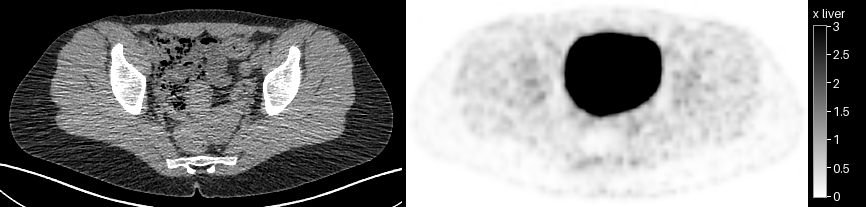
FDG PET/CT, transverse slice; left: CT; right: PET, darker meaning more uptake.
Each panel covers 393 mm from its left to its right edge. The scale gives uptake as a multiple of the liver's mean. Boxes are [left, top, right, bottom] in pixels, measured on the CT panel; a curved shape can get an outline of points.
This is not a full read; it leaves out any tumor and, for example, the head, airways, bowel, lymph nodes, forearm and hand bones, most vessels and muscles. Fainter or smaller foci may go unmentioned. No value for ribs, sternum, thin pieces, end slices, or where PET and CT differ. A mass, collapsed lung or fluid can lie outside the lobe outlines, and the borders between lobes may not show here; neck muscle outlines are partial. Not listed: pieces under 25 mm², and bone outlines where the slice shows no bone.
Pelvis.
Anatomy and uptake:
Left external iliac or femoral artery: [259, 43, 269, 54]
Right external iliac or femoral artery: [144, 41, 150, 50]
Left external iliac vein: [251, 51, 263, 66]
Right external iliac or femoral vein: [150, 51, 158, 62]
Left gluteus maximus: outline 341,106 346,106 346,111 341,130 335,136 293,146 255,167 245,167 242,163 248,149 265,135; mean uptake 0.3 times the liver's
Right gluteus maximus: outline 62,106 92,112 143,135 160,152 166,170 151,167 146,160 123,146 68,130 59,119; mean uptake 0.3 times the liver's
Left gluteus medius: [291, 40, 350, 122]; mean uptake 0.4 times the liver's
Right gluteus medius: [53, 40, 98, 111]; mean uptake 0.4 times the liver's
Left gluteus minimus: [293, 44, 318, 108]; mean uptake 0.5 times the liver's
Right gluteus minimus: [87, 43, 116, 105]; mean uptake 0.4 times the liver's
Left iliopsoas: [261, 29, 302, 70]; mean uptake 0.4 times the liver's
Right iliopsoas: [108, 27, 149, 71]; mean uptake 0.4 times the liver's
Left ilium and acetabulum: [264, 46, 300, 114]; mean uptake 0.7 times the liver's
Right ilium: [110, 44, 146, 114]; mean uptake 0.8 times the liver's
Sacrum: [167, 155, 236, 173]
Further areas of uptake in the abdomen or pelvis: [158, 32, 255, 116]; peak above 3 times the liver's mean, the top of the scale.